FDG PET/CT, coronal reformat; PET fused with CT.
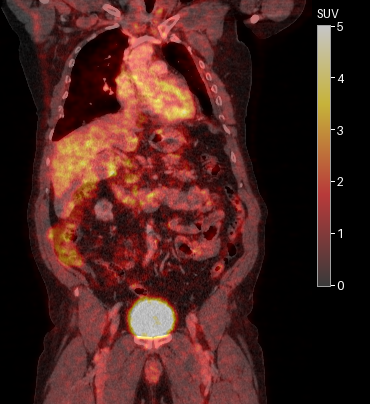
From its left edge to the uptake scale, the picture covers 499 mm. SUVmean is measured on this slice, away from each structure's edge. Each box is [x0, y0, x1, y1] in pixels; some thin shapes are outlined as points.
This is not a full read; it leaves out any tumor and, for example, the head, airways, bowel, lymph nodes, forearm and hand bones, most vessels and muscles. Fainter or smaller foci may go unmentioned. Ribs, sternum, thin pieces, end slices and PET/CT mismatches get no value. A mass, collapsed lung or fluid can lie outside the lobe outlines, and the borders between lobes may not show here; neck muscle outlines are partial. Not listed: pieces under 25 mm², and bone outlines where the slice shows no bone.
The plane lies in the middle of the trunk.
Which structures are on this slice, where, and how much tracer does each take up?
The urinary bladder is at [130, 300, 173, 335], peak above SUV 5, the top of the scale. The right kidney is at [94, 200, 111, 219]. Liver, [51, 114, 140, 218], SUVmean 2.2. The right lower lobe is at outline 100,109 115,110 87,115 86,117 90,118 87,120 82,118 79,125 67,133 57,139 52,138 59,119, SUVmean 0.6, well below the liver. Right middle lobe [65, 74, 118, 116]: SUVmean 0.5, well below the liver. Left upper lobe outline 169,42 180,44 189,54 208,96 211,106 210,114 204,113 204,107 197,95 190,90 188,80 181,71 169,63 163,54 162,46: SUVmean 0.4, well below the liver. The right upper lobe is at [71, 29, 128, 79], SUVmean 0.5, well below the liver. Pancreas outline 167,155 175,156 178,159 177,163 171,163 171,166 177,170 193,171 194,178 181,180 173,176 172,174 176,171 162,159 and [127, 175, 138, 183]: SUVmean 1.4, below the liver. Stomach, [148, 127, 184, 152], SUVmean 1.4, below the liver. Left thyroid lobe at [146, 7, 156, 21]. Right thyroid lobe at [138, 7, 145, 21] and [136, 0, 142, 5]. Myocardium outline 162,74 179,76 189,87 195,104 195,112 187,120 165,123 155,120 150,114 151,112 160,117 177,117 188,109 185,93 175,81 169,81 165,84 159,83 158,78: SUVmean 2.1, similar to the liver. The left atrium is at [144, 98, 153, 108]. Right atrium, [115, 74, 138, 112], SUVmean 2.3, similar to the liver. Left ventricle [147, 82, 187, 116]: SUVmean 2.6, above the liver. Aorta [129, 44, 154, 92] and [146, 226, 154, 248]: SUVmean 2.2, similar to the liver. Left external iliac or femoral artery at [190, 312, 196, 322]. The right external iliac or femoral artery is at [108, 303, 120, 320]. Right common iliac artery: [145, 250, 152, 261]. Left external iliac or femoral vein at [185, 317, 196, 344]. The right external iliac or femoral vein is at [108, 314, 118, 344]. Inferior vena cava [120, 111, 135, 124]: SUVmean 2.1, similar to the liver. Portal and splenic vein: outline 94,145 111,145 115,149 123,152 128,158 124,159 118,156 114,150 109,148 104,148 96,152 94,151 and [164, 167, 171, 173]. Pulmonary artery [150, 61, 166, 73]: SUVmean 2.1, similar to the liver. Left iliopsoas [200, 286, 226, 347]: SUVmean 0.8. Right iliopsoas [80, 293, 106, 350]: SUVmean 0.9. Left pubic bone, [154, 334, 170, 347], SUVmean 1.9. The right pubic bone is at [134, 336, 151, 348], SUVmean 1.8. The left clavicle is at [158, 14, 178, 38], SUVmean 1.6. Right clavicle [103, 4, 119, 16]: SUVmean 1.0. Right humerus at [39, 0, 48, 3]. Right ribs at [106, 24, 118, 28] and [87, 33, 95, 40] and [75, 46, 79, 52] and [68, 59, 73, 66] and [65, 76, 69, 82] and [63, 91, 67, 97] and [58, 114, 62, 119] and [49, 129, 53, 139] and [46, 158, 48, 164]. Left ribs: [171, 34, 179, 41] and [188, 46, 192, 53] and [199, 61, 203, 67] and [206, 72, 210, 79] and [211, 85, 215, 91] and [216, 96, 220, 105] and [218, 115, 223, 120] and [223, 125, 229, 133] and [232, 153, 234, 161].